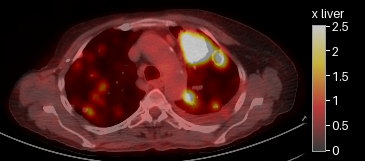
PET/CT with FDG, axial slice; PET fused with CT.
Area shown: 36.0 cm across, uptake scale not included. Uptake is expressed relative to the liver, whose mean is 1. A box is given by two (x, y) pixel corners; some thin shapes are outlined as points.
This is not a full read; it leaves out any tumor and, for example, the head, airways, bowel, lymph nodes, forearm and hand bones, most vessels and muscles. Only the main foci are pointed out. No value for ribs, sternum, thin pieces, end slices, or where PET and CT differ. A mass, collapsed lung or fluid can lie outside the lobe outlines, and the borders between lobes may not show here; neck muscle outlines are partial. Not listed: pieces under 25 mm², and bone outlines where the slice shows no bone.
Thoracic level.
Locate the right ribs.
At (71, 43)-(86, 61) and (59, 79)-(63, 90) and (62, 97)-(71, 112) and outline (141, 102) (143, 104) (142, 112) (124, 127) (105, 133) (97, 133) (86, 128) (87, 126) (95, 128) (113, 127) (130, 117) (139, 108).
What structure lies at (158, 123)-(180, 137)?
Left deep back muscles, mean uptake 0.4 times the liver's.
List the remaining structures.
Sternum: (128, 18)-(167, 28)
Aorta: (143, 36)-(184, 98); mean uptake 0.8 times the liver's
Right upper lobe: (65, 31)-(143, 123); mean uptake 0.4 times the liver's outside the focus
Left scapula: (216, 98)-(262, 141)
Left upper lobe: (175, 56)-(238, 116) and (205, 36)-(218, 49) and (171, 28)-(178, 35); mean uptake 0.4 times the liver's
Right scapula: outline (45, 106) (52, 106) (60, 122) (65, 127) (79, 134) (94, 145) (84, 145) (81, 138) (63, 127) (52, 112) (46, 112) (43, 108)
Right deep back muscles: (127, 124)-(151, 138); mean uptake 0.4 times the liver's
Left ribs: (201, 28)-(218, 43) and (238, 66)-(244, 80) and (234, 93)-(244, 112) and outline (170, 106) (176, 115) (187, 122) (203, 127) (217, 127) (211, 131) (185, 128) (168, 113) (167, 109)
Right lower lobe: outline (138, 104) (131, 114) (113, 125) (98, 126) (94, 123) (106, 115) (117, 114) (121, 110) (133, 108)
Vertebrae (parts of two levels): (144, 89)-(167, 109) and (128, 110)-(151, 127) and (157, 111)-(166, 120) and (167, 119)-(180, 128)
Increased uptake in the chest, left of the midline, next to the left upper lobe and a left rib covers (180, 31)-(227, 67) (peak above 2.5 times the liver's mean, the top of the scale). There is a focus of increased uptake in the chest, left of the midline, next to the left upper lobe and the aorta (peak above 2.5 times the liver's mean, the top of the scale), at (183, 90)-(195, 105). There is a focus of increased uptake in the right upper lobe (peak uptake 1.7 times the liver's mean), at (86, 108)-(92, 114).